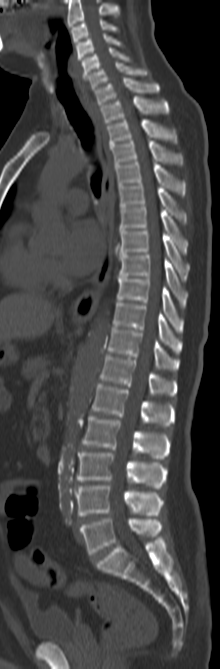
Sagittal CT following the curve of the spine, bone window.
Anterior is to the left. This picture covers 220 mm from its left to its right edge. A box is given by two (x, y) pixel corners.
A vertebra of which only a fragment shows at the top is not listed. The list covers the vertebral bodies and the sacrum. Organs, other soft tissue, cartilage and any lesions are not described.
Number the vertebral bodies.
The vertebral bodies shown are:
- C2: (67, 0)-(83, 26) (only partly shown)
- C3: (72, 26)-(87, 38)
- C4: (77, 42)-(93, 54)
- C5: (83, 57)-(100, 70)
- C6: (90, 72)-(106, 86)
- C7: (97, 87)-(113, 101)
- T1: (102, 104)-(122, 120)
- T2: (109, 123)-(128, 140)
- T3: (113, 144)-(135, 161)
- T4: (116, 165)-(139, 182)
- T5: (119, 186)-(142, 203)
- T6: (120, 210)-(145, 227)
- T7: (122, 231)-(149, 251)
- T8: (122, 256)-(150, 275)
- T9: (119, 279)-(149, 301)
- T10: (114, 305)-(145, 326)
- T11: (109, 330)-(141, 353)
- T12: (103, 357)-(135, 382)
- L1: (94, 386)-(127, 413)
- L2: (84, 417)-(119, 446)
- L3: (80, 453)-(112, 479)
- L4: (76, 486)-(109, 514)
- L5: (81, 519)-(114, 551)
- Sacrum and coccyx: (97, 540)-(188, 656)